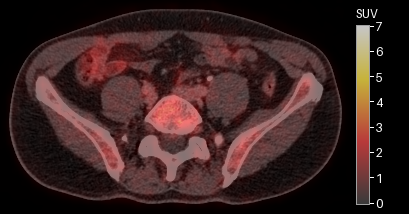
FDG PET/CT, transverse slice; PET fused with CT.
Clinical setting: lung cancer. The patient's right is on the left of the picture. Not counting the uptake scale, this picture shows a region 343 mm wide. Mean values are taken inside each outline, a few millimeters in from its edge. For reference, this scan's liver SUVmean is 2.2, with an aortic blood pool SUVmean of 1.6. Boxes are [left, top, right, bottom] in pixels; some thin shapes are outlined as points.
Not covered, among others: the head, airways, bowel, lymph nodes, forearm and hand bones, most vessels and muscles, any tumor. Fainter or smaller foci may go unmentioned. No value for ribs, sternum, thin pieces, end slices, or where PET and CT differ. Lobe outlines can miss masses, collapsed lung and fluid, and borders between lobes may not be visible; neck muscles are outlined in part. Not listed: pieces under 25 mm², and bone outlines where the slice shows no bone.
Pelvis.
Left iliac artery: [195, 84, 207, 96]. The right iliac artery is at [142, 83, 152, 94]. Left iliac vein [173, 86, 200, 103]: SUVmean 1.2, below the liver. The right iliac vein is at [144, 90, 157, 105]. Left deep back muscles, [179, 164, 218, 193], SUVmean 0.7. Right deep back muscles, [125, 157, 164, 191], SUVmean 0.6. Left gluteus medius, outline 305,104 311,107 311,117 300,136 266,165 245,173 242,167 253,147, SUVmean 0.6. Right gluteus medius, outline 45,109 57,113 83,133 97,150 100,157 98,168 59,139 45,119, SUVmean 0.7. Left psoas, [205, 73, 246, 117], SUVmean 0.6. The left iliacus is at outline 290,87 292,91 288,100 274,114 255,125 239,128 253,113 278,103, SUVmean 0.6. Right psoas, [102, 77, 140, 119], SUVmean 0.7. The right iliacus is at [65, 98, 97, 120]. Left ilium, outline 305,72 311,72 321,84 320,99 310,99 264,132 247,150 237,176 224,186 222,166 233,140 245,130 277,115 293,96, SUVmean 1.4. Right ilium, outline 41,75 47,78 73,112 111,135 123,161 118,180 108,173 104,158 93,141 36,97 36,80, SUVmean 1.2. Sacrum: [215, 135, 223, 145] and [196, 138, 204, 145]. The vertebra is at [145, 95, 201, 132] and outline 155,141 161,152 170,155 183,154 190,144 195,144 203,157 182,160 175,167 174,177 167,179 167,164 160,157 151,154 144,156 148,144, SUVmean 2.0.